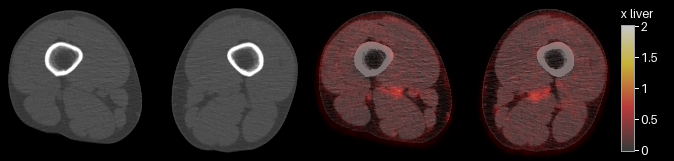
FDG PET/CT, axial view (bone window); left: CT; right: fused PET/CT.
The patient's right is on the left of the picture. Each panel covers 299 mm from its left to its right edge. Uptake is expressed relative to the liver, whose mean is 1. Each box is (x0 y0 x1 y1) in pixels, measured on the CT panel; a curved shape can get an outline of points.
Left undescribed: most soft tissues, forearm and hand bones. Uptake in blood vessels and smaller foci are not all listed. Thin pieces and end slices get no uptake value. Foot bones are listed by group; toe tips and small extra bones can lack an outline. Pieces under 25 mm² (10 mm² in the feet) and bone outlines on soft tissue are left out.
Thighs.
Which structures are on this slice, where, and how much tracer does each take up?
Outlined structures:
Left femur: (226 42 263 77); mean uptake 0.1 times the liver's
Right femur: (44 41 82 76); mean uptake 0.1 times the liver's